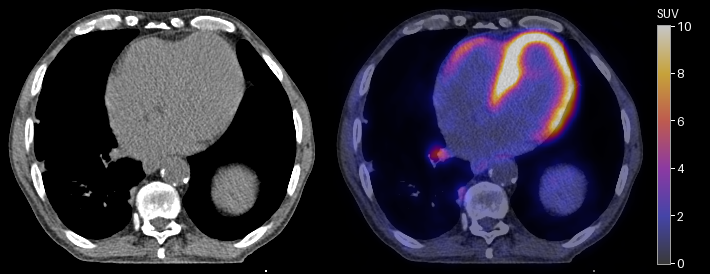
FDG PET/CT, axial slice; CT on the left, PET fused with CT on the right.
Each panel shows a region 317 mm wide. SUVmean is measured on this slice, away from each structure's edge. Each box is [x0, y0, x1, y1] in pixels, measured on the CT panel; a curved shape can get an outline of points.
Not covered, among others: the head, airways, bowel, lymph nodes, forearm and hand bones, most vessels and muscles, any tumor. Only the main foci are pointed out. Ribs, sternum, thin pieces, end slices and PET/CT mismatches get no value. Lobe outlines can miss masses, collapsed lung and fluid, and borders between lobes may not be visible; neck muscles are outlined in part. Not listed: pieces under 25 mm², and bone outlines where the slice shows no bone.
Lower chest and upper abdomen.
[{"structure": "left lower lobe", "location": "[184, 89, 295, 239]", "uptake": "SUVmean 0.5"}, {"structure": "right lower lobe", "location": "[34, 80, 144, 237]", "uptake": "SUVmean 0.4"}, {"structure": "right middle lobe", "location": "[39, 29, 137, 97]", "uptake": "SUVmean 0.3"}, {"structure": "left upper lobe", "location": "[236, 40, 281, 99]", "uptake": "SUVmean 0.7"}, {"structure": "spleen", "location": "[211, 164, 257, 211]", "uptake": "SUVmean 1.7"}, {"structure": "myocardium", "location": "outline 199,34 215,35 229,44 243,71 244,90 229,125 207,142 190,147 185,137 209,129 224,113 235,88 235,74 224,51 217,43 204,40 195,48 186,88 166,116 161,113 159,100 178,71 188,44", "uptake": "SUVmean 9.2"}, {"structure": "left atrium", "location": "[130, 120, 183, 151]", "uptake": "SUVmean 1.1"}, {"structure": "right atrium", "location": "[107, 78, 150, 133]", "uptake": "SUVmean 1.3"}, {"structure": "left ventricle", "location": "[165, 41, 234, 136]", "uptake": "SUVmean 2.2"}, {"structure": "right ventricle", "location": "[121, 35, 195, 102]", "uptake": "SUVmean 2.8"}, {"structure": "aorta", "location": "[161, 157, 189, 183]", "uptake": "SUVmean 1.1"}, {"structure": "inferior vena cava", "location": "[110, 121, 118, 133]"}, {"structure": "left deep back muscles", "location": "[167, 237, 220, 256]", "uptake": "SUVmean 0.7"}, {"structure": "right deep back muscles", "location": "[108, 238, 157, 254]", "uptake": "SUVmean 0.8"}, {"structure": "sternum", "location": "[147, 23, 167, 28]"}, {"structure": "vertebrae (parts of three levels)", "location": "[136, 181, 172, 213] and [153, 200, 178, 217] and [142, 217, 154, 228] and [167, 221, 178, 228] and [144, 228, 180, 244] and [158, 249, 163, 256]"}, {"structure": "right ribs", "location": "[31, 64, 46, 93] and [25, 118, 32, 150] and [31, 163, 43, 196] and [135, 214, 138, 228] and [65, 231, 92, 247]"}, {"structure": "left ribs", "location": "[262, 54, 281, 79] and [293, 109, 301, 142] and [288, 164, 300, 193] and [235, 225, 269, 247]"}]
Focal uptake in the right lung field, in or next to the right lower lobe, at [100, 145, 118, 162]: peak SUV 5.9 in this picture. A focus of increased uptake lies in the chest, right of the midline, next to the right lower lobe and the spine, at [131, 187, 137, 199]; peak SUV 3.1 in this picture. At the edge of a vertebra, degenerative change or muscle can take up FDG; infection, inflammation or a tumor can look the same.